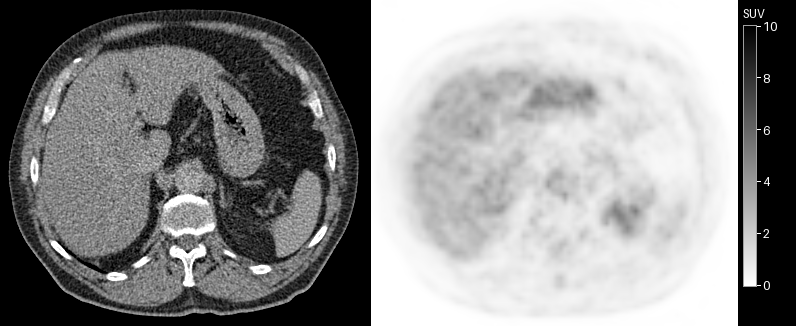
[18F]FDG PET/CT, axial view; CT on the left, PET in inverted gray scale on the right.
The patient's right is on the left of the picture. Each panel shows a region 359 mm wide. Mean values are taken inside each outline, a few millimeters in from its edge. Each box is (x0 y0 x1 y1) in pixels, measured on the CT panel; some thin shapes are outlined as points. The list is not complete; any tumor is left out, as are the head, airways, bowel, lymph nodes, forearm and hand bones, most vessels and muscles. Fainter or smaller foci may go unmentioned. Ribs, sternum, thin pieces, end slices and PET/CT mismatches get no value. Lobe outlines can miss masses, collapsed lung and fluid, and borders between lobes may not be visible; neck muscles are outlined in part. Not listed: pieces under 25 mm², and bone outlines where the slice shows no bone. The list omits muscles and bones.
Abdominal level.
Left adrenal gland at (218 182 231 207). Right adrenal gland at (146 176 150 189). The liver is at (40 46 222 256), SUVmean 2.4 outside the focus. The spleen is at (272 171 321 256), SUVmean 1.4, below the liver. The stomach is at (195 76 264 176), SUVmean 1.7; within 1 cm of its outline or inside it: peak SUV 5.3 in this picture. Aorta (175 168 204 192): SUVmean 2.6, similar to the liver. The inferior vena cava is at (138 159 162 175), SUVmean 2.3, similar to the liver. Portal and splenic vein at (132 119 144 132).
There is a focus of increased uptake at the edge of the liver (peak SUV 4.8 in this picture), at (158 87 189 107).
There is increased uptake at (240 205 259 231) and (260 207 267 215) (highest among them: peak SUV 5.0 in this picture).